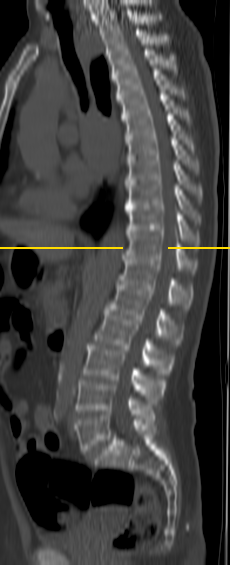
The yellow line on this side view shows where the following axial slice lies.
The line crosses the T11 vertebral body.
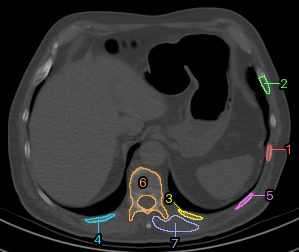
Transverse CT slice, bone window.
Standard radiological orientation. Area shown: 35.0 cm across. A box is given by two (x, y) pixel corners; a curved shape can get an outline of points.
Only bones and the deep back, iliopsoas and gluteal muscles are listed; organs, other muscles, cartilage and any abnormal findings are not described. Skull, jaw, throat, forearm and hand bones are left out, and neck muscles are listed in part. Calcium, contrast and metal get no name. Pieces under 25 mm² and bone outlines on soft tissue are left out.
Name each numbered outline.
1: left 9th rib
2: left 7th rib
3: left 11th rib
4: right 11th rib
5: left 10th rib
6: T11 vertebra
7: left deep back muscles
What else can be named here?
Left 8th rib: (271, 115)-(275, 127)
Right 7th rib: (33, 72)-(45, 85)
Right 8th rib: (23, 110)-(27, 121)
Right 9th rib: (25, 143)-(29, 158)
Right 10th rib: (38, 190)-(53, 206)
Right deep back muscles: (102, 215)-(143, 231)